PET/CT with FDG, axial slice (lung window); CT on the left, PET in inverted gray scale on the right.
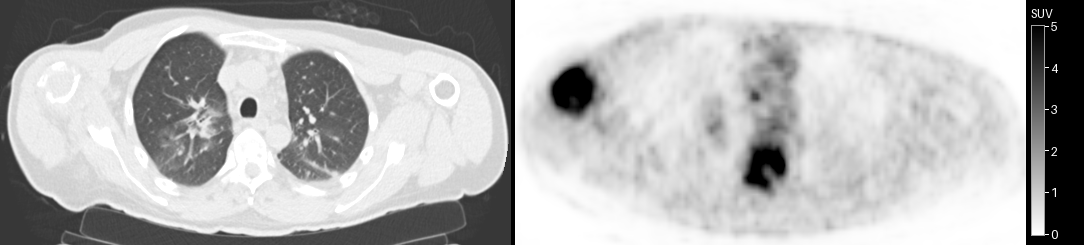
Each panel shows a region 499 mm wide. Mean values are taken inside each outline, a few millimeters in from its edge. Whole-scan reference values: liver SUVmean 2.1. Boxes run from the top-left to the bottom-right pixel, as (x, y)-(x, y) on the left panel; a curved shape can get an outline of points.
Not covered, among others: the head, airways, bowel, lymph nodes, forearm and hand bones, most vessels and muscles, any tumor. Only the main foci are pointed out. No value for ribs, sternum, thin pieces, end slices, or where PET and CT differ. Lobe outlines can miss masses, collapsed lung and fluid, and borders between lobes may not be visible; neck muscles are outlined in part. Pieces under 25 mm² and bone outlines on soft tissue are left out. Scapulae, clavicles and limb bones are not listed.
The slice passes through the chest.
Left lower lobe: (277, 150)-(332, 181). Left upper lobe, (282, 51)-(367, 176), SUVmean 0.6, well below the liver. Right upper lobe (133, 33)-(232, 186): SUVmean 0.7, well below the liver. Aorta, (237, 60)-(267, 89) and (265, 124)-(290, 149), SUVmean 1.8, similar to the liver. The left deep back muscles are at (257, 182)-(290, 207), SUVmean 1.1. Right deep back muscles (214, 184)-(247, 206): SUVmean 1.2. The sternum is at (222, 31)-(284, 51). Vertebrae (parts of two levels) (236, 130)-(261, 144) and outline (260, 139) (266, 153) (264, 164) (272, 176) (263, 179) (253, 192) (242, 181) (222, 184) (223, 177) (239, 166) (236, 145) (252, 147) (259, 145): overlapped by the focus. Right ribs: (157, 27)-(186, 47) and (126, 100)-(132, 124) and (136, 148)-(147, 167) and (219, 153)-(235, 174) and (156, 179)-(178, 195). Left ribs at (336, 53)-(352, 72) and (370, 114)-(376, 129) and (360, 148)-(372, 163) and (268, 154)-(274, 166) and (340, 173)-(355, 186) and (297, 186)-(319, 194).
A focus of increased uptake lies at the level of the chest, 19 cm right of the midline, at (35, 64)-(81, 116); peak above SUV 5, the top of the scale. There is a focus of increased uptake at the edge of the spine (peak above SUV 5, the top of the scale), at (229, 139)-(271, 191). A focus of increased uptake lies in the chest, near the midline, at (236, 91)-(244, 100); peak SUV 3.8 in this picture. Focal uptake in the chest, near the midline, next to the spine and the aorta, at (255, 124)-(263, 130): peak SUV 3.4 in this picture.